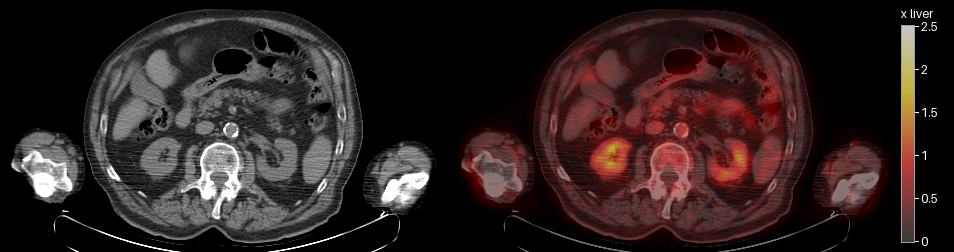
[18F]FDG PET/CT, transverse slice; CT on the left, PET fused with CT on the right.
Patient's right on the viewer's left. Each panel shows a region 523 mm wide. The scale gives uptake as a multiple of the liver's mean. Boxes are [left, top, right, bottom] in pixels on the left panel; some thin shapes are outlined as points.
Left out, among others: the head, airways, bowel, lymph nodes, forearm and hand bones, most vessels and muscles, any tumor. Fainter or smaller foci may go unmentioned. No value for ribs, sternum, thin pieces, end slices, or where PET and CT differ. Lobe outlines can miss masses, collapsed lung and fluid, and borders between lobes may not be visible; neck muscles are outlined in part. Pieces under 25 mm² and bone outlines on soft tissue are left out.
Abdomen.
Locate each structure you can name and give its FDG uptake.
Gallbladder, [131, 67, 164, 103], about 0.4 x liver. The left kidney is at [257, 138, 297, 180], about 1.0 x liver. Right kidney, [140, 137, 178, 175], about 1.2 x liver. Liver: [112, 97, 147, 139] and [145, 50, 176, 86] and [180, 49, 187, 55]. The pancreas is at outline 229,87 238,88 239,91 256,91 260,98 249,102 244,96 224,96 212,105 210,112 215,113 214,116 204,116 198,111 201,97 210,96 217,88 221,90 and [267, 117, 282, 131], about 0.6 x liver. Spleen, [303, 136, 330, 182], about 0.5 x liver. The stomach with its contents is at [189, 47, 262, 94], about 0.4 x liver. Aorta at [224, 122, 238, 136]. The IVC is at [195, 120, 214, 134]. Left paraspinal muscles, [224, 195, 281, 228], about 0.2 x liver. The right paraspinal muscles are at [154, 195, 210, 223], about 0.3 x liver. The left psoas muscle is at [244, 155, 252, 182]. The right psoas muscle is at [184, 151, 195, 179]. Left humerus, [383, 172, 427, 200], about 0.2 x liver. The right humerus is at [21, 151, 71, 190], about 0.1 x liver. The vertebrae (parts of two levels) are at [181, 143, 241, 198] and [206, 188, 214, 198] and [212, 189, 229, 218], about 0.7 x liver. Right ribs at [100, 122, 106, 133] and [107, 166, 119, 180]. The left ribs are at [338, 109, 345, 120] and [336, 141, 342, 153] and [317, 180, 326, 192].